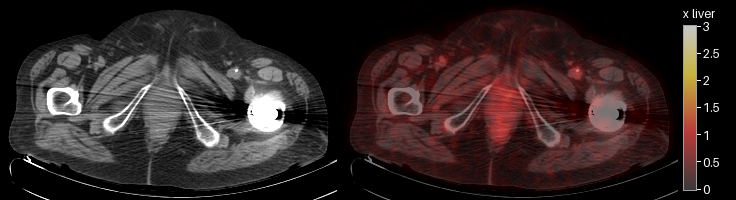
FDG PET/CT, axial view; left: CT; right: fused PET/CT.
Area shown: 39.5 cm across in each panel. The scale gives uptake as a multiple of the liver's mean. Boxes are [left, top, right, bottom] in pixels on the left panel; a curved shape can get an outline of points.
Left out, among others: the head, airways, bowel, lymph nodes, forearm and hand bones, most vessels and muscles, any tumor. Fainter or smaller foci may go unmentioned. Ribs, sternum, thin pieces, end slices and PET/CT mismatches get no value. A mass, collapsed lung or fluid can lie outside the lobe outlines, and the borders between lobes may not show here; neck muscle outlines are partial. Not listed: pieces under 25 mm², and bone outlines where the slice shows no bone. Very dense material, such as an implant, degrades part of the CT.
Pelvic level.
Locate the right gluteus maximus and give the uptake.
At [38, 122, 110, 161]; mean uptake 0.3 times the liver's.
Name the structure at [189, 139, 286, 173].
Left gluteus maximus, mean uptake 0.3 times the liver's.
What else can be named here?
Right inferior pubic (ischiopubic) ramus and ischium: outline 149,84 151,85 125,122 114,132 107,132 103,127 104,120 124,109; mean uptake 0.2 times the liver's
Left femur: [249, 101, 285, 132]; mean uptake 0.2 times the liver's
Left inferior pubic (ischiopubic) ramus and ischium: outline 175,81 199,116 218,133 219,138 215,145 207,146 197,137 186,106 174,85; mean uptake 0.2 times the liver's
Right femur: [46, 87, 80, 114]; mean uptake 0.2 times the liver's